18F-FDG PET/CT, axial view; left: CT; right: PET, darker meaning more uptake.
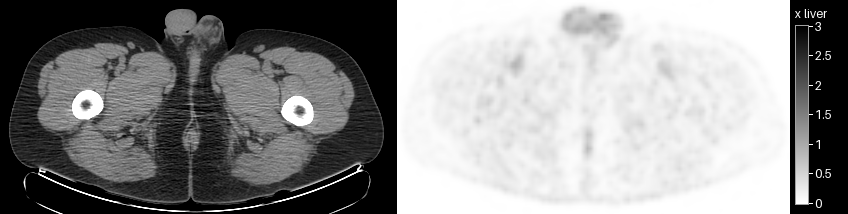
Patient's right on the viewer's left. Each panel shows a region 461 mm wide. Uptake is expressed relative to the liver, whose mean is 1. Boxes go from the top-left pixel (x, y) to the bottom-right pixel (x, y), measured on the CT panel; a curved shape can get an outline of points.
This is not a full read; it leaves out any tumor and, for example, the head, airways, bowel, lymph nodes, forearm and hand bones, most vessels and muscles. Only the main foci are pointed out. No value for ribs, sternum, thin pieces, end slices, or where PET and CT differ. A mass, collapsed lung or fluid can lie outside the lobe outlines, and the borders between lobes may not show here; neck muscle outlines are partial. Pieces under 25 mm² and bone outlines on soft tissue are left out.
Upper thighs.
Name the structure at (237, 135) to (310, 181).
Left gluteus maximus, mean uptake 0.2 times the liver's.
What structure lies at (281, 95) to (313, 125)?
Left femur, mean uptake 0.3 times the liver's.
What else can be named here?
Right gluteus maximus: (68, 132) to (152, 179); mean uptake 0.2 times the liver's
Right femur: (72, 90) to (103, 119); mean uptake 0.3 times the liver's